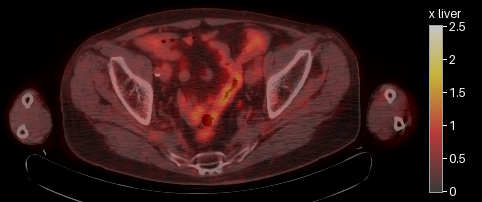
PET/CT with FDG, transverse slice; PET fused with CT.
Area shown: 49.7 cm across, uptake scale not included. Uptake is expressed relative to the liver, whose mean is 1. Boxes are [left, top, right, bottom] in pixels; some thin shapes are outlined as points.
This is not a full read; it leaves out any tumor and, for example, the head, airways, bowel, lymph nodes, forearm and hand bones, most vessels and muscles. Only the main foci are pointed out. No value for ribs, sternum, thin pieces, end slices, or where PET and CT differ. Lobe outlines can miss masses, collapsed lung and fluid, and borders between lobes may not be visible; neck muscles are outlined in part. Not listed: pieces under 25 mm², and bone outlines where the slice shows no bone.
The slice passes through the pelvis.
Left iliac artery: [254, 57, 260, 77]. Right iliac artery at [154, 67, 160, 76]. Left iliac vein at [245, 69, 256, 85]. The right iliac vein is at [160, 66, 169, 81]. Left gluteus maximus [246, 116, 321, 163]: mean uptake 0.2 times the liver's. The right gluteus maximus is at [95, 124, 173, 169], mean uptake 0.3 times the liver's. Left gluteus medius, outline 333,51 340,55 345,73 345,83 338,98 325,111 291,121 287,115 316,95 326,84, mean uptake 0.3 times the liver's. The right gluteus medius is at [73, 63, 117, 121], mean uptake 0.3 times the liver's. Left gluteus minimus outline 324,49 332,52 321,83 300,104 288,110 288,106 313,73 317,57: mean uptake 0.4 times the liver's. Right gluteus minimus, outline 91,59 100,62 109,87 125,107 128,116 116,110 97,89, mean uptake 0.4 times the liver's. The left iliopsoas is at [262, 36, 313, 76], mean uptake 0.3 times the liver's. Right iliopsoas [102, 45, 151, 80]: mean uptake 0.4 times the liver's. Left ilium [267, 50, 312, 117]: mean uptake 0.3 times the liver's. Right ilium [108, 57, 151, 124]: mean uptake 0.4 times the liver's. Sacrum, [169, 147, 252, 174], mean uptake 0.3 times the liver's.